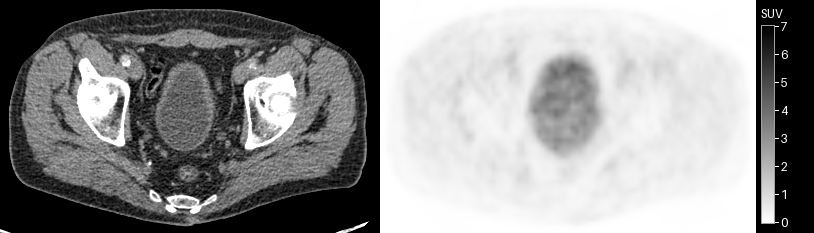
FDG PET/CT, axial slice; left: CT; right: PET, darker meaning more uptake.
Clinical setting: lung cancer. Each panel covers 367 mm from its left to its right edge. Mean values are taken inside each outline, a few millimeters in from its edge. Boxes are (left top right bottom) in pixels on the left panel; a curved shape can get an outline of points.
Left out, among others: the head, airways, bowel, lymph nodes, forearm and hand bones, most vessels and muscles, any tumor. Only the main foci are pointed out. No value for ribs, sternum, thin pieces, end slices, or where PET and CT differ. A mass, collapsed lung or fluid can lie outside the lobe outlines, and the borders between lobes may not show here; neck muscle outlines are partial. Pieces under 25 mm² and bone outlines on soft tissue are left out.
Pelvis.
[{"structure": "urinary bladder", "location": "(156 62 213 128)", "uptake": "peak SUV 4.4 in this picture"}, {"structure": "left external iliac or femoral artery", "location": "(248 58 256 68)"}, {"structure": "right external iliac or femoral artery", "location": "(120 55 130 65)"}, {"structure": "left external iliac or femoral vein", "location": "(234 62 248 83)"}, {"structure": "right external iliac or femoral vein", "location": "(128 61 142 78)"}, {"structure": "left gluteus maximus", "location": "outline 345,135 344,151 328,171 288,178 239,202 224,202 224,190 237,176 275,156", "uptake": "SUVmean 0.5"}, {"structure": "right gluteus maximus", "location": "outline 29,124 52,143 91,153 125,173 147,193 148,203 138,205 46,171 29,145", "uptake": "SUVmean 0.5"}, {"structure": "left gluteus medius", "location": "(308 67 351 142)", "uptake": "SUVmean 0.6"}, {"structure": "right gluteus medius", "location": "(24 58 65 140)", "uptake": "SUVmean 0.7"}, {"structure": "left gluteus minimus", "location": "outline 317,66 324,72 324,98 308,128 291,137 289,132 294,122 305,111 311,91 312,69", "uptake": "SUVmean 0.7"}, {"structure": "right gluteus minimus", "location": "outline 61,56 68,61 66,86 90,134 78,131 67,121 55,98 54,73", "uptake": "SUVmean 0.8"}, {"structure": "left iliopsoas", "location": "(258 46 300 75)", "uptake": "SUVmean 0.9"}, {"structure": "right iliopsoas", "location": "(80 40 123 77)", "uptake": "SUVmean 0.7"}, {"structure": "left ilium and acetabulum", "location": "(244 73 296 149)", "uptake": "SUVmean 0.4"}, {"structure": "right ilium and acetabulum", "location": "(78 58 130 146)", "uptake": "SUVmean 0.5"}, {"structure": "sacrum", "location": "(166 195 216 212) and (149 190 160 200)", "uptake": "SUVmean 0.3"}, {"structure": "left femur", "location": "(271 95 291 112)"}]
Increased uptake in or close to the urinary bladder lies at (186 64 197 73); peak SUV 4.4 in this picture.